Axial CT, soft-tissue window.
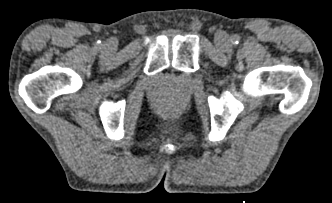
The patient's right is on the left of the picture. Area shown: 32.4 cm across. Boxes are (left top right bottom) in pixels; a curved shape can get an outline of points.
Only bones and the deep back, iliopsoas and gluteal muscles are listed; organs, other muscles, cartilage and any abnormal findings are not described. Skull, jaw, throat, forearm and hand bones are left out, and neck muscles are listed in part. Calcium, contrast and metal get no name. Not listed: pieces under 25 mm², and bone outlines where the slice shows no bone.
The slice passes through the pelvis.
Left ischium: (208 94 242 141). Left pubic bone at (172 34 199 72). Right ischium at (100 99 125 140). Right pubic bone: (143 36 168 75). The coccyx or lowest sacrum is at (163 144 173 152). Left femur: (243 63 311 114). The right femur is at (19 65 82 113). Left gluteus maximus at (177 116 290 183). The right gluteus maximus is at (41 116 151 181). The left iliopsoas is at (240 39 267 61). Right iliopsoas: (66 45 91 66).